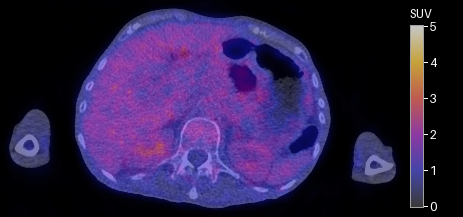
PET/CT with FDG, axial slice; PET fused with CT.
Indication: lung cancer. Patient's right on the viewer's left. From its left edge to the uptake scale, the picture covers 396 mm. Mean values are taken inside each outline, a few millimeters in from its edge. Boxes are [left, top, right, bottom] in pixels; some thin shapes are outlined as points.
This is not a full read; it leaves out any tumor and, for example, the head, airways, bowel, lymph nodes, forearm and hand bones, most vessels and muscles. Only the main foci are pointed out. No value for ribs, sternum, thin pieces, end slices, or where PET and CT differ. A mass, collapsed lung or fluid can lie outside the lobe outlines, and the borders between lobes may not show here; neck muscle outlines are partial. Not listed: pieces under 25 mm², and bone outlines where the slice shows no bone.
Abdomen.
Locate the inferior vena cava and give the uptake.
At [170, 97, 189, 115]; SUVmean 1.4, below the liver.
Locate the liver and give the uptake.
At [85, 26, 233, 172]; SUVmean 1.8.
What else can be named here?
Left ribs: [298, 53, 305, 58] and [313, 74, 317, 85] and [319, 99, 323, 107] and [319, 112, 324, 122] and [314, 145, 320, 156] and [282, 180, 295, 188] and [254, 188, 267, 192]
Right humerus: [15, 134, 38, 156]; SUVmean 0.7
Vertebrae (parts of two levels): outline 194,117 204,117 216,123 220,131 216,155 238,178 221,170 213,181 207,167 197,168 208,159 205,149 200,147 187,151 186,159 193,167 184,165 173,178 171,176 174,166 162,162 176,153 182,129 and [190, 188, 196, 198]; SUVmean 1.6
Right deep back muscles: [145, 173, 187, 198]; SUVmean 0.8
Portal and splenic vein: [165, 76, 178, 82]
Aorta: [201, 97, 223, 116]; SUVmean 1.6, similar to the liver
Right kidney: [127, 129, 172, 165]; SUVmean 2.1, above the liver
Left humerus: [365, 155, 391, 175]; SUVmean 0.6
Stomach: [245, 49, 310, 144] and [242, 48, 255, 62] and [222, 39, 232, 53]; SUVmean 0.8, below the liver
Left kidney: [230, 142, 269, 178]; SUVmean 1.7, similar to the liver
Left deep back muscles: [202, 176, 250, 202]; SUVmean 0.8
Right ribs: [119, 26, 130, 38] and [99, 59, 106, 68] and [87, 82, 92, 88] and [79, 100, 86, 110] and [77, 134, 84, 147] and [102, 169, 113, 179] and [131, 174, 143, 178]
Spleen: [268, 151, 309, 184]; SUVmean 1.6, similar to the liver